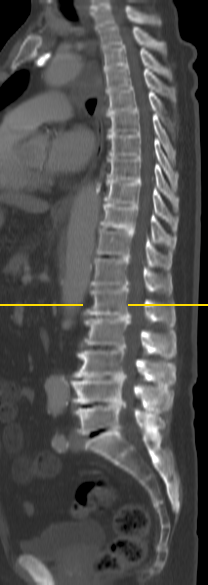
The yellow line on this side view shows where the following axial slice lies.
Level: L1.
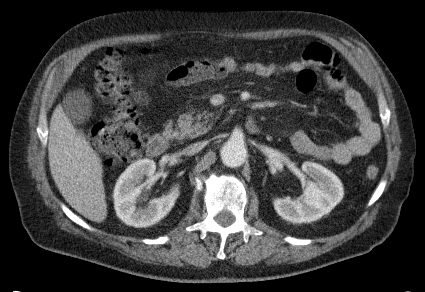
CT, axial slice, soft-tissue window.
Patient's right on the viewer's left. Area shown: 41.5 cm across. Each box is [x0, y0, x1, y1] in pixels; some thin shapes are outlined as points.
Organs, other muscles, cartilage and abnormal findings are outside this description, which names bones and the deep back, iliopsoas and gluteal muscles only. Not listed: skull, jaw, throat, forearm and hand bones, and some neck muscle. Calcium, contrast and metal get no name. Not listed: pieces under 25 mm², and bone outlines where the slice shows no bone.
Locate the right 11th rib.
At [63, 207, 90, 229].
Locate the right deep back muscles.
At [140, 234, 216, 264].
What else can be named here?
Right 12th rib: [145, 237, 169, 243]
Right psoas: [191, 202, 196, 213]
Left 10th rib: [380, 110, 389, 124]
Left deep back muscles: [228, 234, 298, 264]
Right 10th rib: [37, 128, 47, 144]
Left psoas: [251, 199, 255, 213]
Left 12th rib: [285, 237, 309, 244]
Left 11th rib: [368, 183, 384, 206]
L1 vertebra: outline 211,176 233,177 241,183 246,197 242,219 261,233 251,233 243,239 241,230 228,232 222,245 224,258 217,256 222,244 222,234 218,230 207,230 202,238 198,229 187,229 207,218 207,180